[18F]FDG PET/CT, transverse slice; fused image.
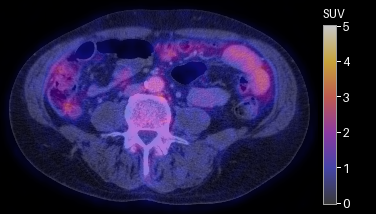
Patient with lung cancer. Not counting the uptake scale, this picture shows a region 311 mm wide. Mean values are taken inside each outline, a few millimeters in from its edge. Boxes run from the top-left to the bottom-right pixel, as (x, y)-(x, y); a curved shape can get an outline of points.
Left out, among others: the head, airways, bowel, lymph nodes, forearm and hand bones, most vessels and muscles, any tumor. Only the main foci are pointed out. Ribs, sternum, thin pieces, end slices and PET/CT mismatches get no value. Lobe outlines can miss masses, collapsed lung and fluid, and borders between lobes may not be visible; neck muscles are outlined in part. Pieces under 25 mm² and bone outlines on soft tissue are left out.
The slice passes through the abdomen.
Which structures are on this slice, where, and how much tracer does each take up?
Outlined structures:
- Aorta: (145, 76)-(164, 91); mean SUV 2.1
- IVC: (124, 84)-(143, 95)
- Left paraspinal muscles: (151, 145)-(212, 189); mean SUV 0.7
- Right paraspinal muscles: (84, 142)-(141, 186); mean SUV 0.6
- Left psoas muscle: (174, 107)-(207, 134); mean SUV 0.8
- Right psoas muscle: (91, 101)-(124, 129); mean SUV 0.7
- Vertebrae (parts of two levels): (124, 95)-(187, 172) and (102, 132)-(120, 135) and (155, 148)-(160, 154); mean SUV 1.7